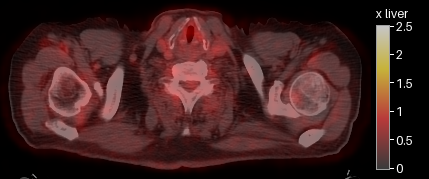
PET/CT with FDG, transverse slice; fused image.
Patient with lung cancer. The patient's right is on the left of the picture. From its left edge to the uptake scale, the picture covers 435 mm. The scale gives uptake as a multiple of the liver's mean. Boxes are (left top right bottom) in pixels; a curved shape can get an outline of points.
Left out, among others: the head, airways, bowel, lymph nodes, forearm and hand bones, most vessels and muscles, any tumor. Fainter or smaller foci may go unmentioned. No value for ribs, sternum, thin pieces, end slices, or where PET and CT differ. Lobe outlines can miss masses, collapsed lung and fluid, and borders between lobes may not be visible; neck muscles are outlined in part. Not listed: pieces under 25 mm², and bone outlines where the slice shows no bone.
Lower neck.
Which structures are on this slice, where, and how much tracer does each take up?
The left paraspinal muscles (part) are at (195 97 219 129), about 0.4 x liver. Right paraspinal muscles (part) (156 96 180 128): about 0.4 x liver. Left clavicle at (244 55 262 92). The right clavicle is at (101 69 122 118), about 0.3 x liver. The left humerus is at (289 72 329 116), about 0.3 x liver. Right humerus (49 67 90 116): about 0.4 x liver. Left scapula (266 82 302 117) and (299 130 323 146): about 0.3 x liver. Right scapula (47 120 77 139) and (94 83 105 100): about 0.2 x liver. Vertebrae (parts of two levels) at (174 61 205 68) and (158 68 219 113).